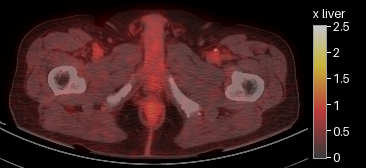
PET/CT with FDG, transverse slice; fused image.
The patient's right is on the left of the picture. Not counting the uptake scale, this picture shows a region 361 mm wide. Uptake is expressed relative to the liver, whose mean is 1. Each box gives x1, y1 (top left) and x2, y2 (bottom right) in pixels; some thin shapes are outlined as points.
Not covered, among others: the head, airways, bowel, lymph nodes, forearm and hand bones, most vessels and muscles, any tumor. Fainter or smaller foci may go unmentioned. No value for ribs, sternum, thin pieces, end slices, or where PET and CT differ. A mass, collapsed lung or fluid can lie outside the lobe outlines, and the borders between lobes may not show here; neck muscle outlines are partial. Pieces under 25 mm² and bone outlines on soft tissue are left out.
Pelvic level.
[{"structure": "left gluteus maximus", "location": "x1=177 y1=110 x2=259 y2=146", "uptake": "about 0.3 x liver"}, {"structure": "right gluteus maximus", "location": "x1=41 y1=103 x2=123 y2=140", "uptake": "about 0.4 x liver"}, {"structure": "left iliopsoas muscle", "location": "x1=225 y1=65 x2=234 y2=72"}, {"structure": "left ischiopubic ramus and ischium", "location": "outline 168,77 171,77 178,90 186,98 198,105 198,113 186,115 171,91"}, {"structure": "right ischiopubic ramus and ischium", "location": "x1=107 y1=84 x2=130 y2=105"}, {"structure": "left femur", "location": "x1=226 y1=71 x2=263 y2=101", "uptake": "about 0.2 x liver"}, {"structure": "right femur", "location": "x1=47 y1=65 x2=85 y2=95", "uptake": "about 0.3 x liver"}]